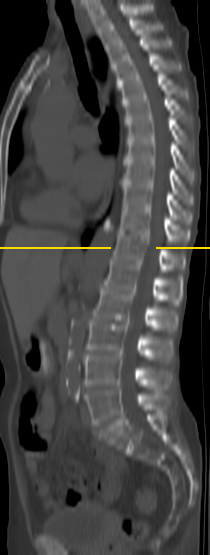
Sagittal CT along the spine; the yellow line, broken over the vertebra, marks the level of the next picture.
Level: T12.
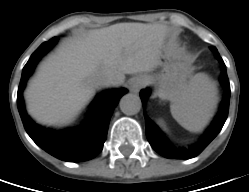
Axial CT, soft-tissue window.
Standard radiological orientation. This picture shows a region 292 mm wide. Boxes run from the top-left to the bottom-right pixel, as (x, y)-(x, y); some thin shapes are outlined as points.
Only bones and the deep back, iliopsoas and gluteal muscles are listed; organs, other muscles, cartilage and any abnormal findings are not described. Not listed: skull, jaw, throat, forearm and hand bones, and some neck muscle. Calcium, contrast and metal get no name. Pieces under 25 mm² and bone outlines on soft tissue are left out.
| Structure | Location |
|---|---|
| T12 | (109, 117)-(147, 167) |
| left paraspinal muscles | (132, 161)-(177, 178) |
| right paraspinal muscles | (84, 161)-(123, 177) |
| right ribs | (20, 56)-(28, 68) and (12, 86)-(16, 101) and (25, 133)-(36, 147) and (104, 144)-(108, 151) and (64, 162)-(77, 167) |
| left ribs | (222, 56)-(229, 66) and (230, 80)-(234, 91) and (221, 118)-(229, 133) and (145, 143)-(151, 154) and (184, 157)-(198, 163) |